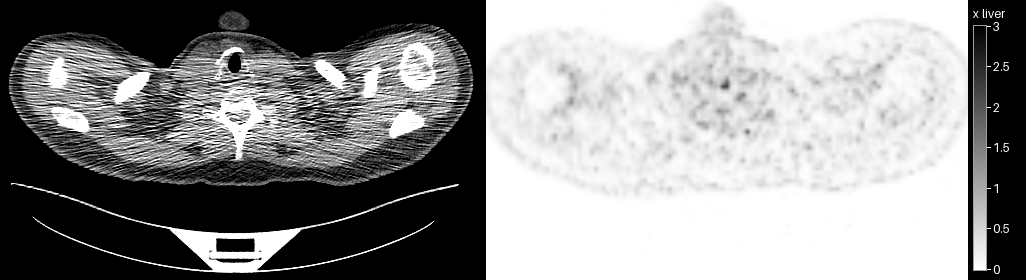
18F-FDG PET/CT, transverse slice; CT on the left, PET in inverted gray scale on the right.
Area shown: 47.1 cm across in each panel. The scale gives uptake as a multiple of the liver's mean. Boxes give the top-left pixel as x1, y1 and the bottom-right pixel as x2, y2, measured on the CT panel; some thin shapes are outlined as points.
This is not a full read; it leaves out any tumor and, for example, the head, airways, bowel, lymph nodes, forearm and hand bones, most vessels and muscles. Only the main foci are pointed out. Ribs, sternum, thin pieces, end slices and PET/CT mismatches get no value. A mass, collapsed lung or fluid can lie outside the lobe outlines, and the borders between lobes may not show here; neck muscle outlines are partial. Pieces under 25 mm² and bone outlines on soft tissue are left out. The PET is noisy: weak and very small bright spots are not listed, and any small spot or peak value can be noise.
Level of the lower cervical spine.
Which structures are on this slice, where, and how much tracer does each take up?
| Structure | Location | Uptake |
|---|---|---|
| left paraspinal muscles (part) | x1=247 y1=127 x2=276 y2=155 | about 0.3 x liver |
| right paraspinal muscles (part) | x1=200 y1=125 x2=230 y2=154 | about 0.2 x liver |
| left clavicle | x1=315 y1=59 x2=346 y2=90 | about 0.2 x liver |
| right clavicle | x1=105 y1=70 x2=149 y2=103 and x1=89 y1=92 x2=99 y2=100 | about 0.4 x liver |
| left humerus | x1=397 y1=42 x2=436 y2=92 | about 0.1 x liver |
| right humerus | x1=46 y1=57 x2=73 y2=95 | about 0.1 x liver |
| left scapula | x1=359 y1=64 x2=404 y2=103 and x1=389 y1=109 x2=423 y2=137 | about 0.4 x liver |
| right scapula | x1=53 y1=84 x2=88 y2=133 and x1=106 y1=86 x2=113 y2=92 | about 0.3 x liver |
| vertebrae (parts of two levels) | x1=227 y1=87 x2=242 y2=94 and outline 248,98 252,98 259,110 262,105 272,105 275,111 250,125 242,139 241,157 236,158 236,141 230,127 203,114 203,110 219,110 222,101 233,104 | about 0.5 x liver |